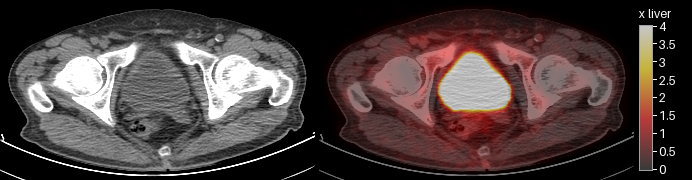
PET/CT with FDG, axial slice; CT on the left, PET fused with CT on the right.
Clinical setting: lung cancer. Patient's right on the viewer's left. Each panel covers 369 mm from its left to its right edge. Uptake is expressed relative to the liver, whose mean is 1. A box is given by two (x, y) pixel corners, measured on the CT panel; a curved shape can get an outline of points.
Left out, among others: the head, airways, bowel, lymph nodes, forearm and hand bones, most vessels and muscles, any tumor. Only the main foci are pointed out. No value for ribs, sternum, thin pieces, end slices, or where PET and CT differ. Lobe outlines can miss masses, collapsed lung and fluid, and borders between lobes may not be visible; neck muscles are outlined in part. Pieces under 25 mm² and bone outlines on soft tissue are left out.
The slice passes through the pelvis.
Structures:
- Bladder: (122, 50)-(188, 109); peak above the display maximum of 4 x liver
- Left femoral artery: (215, 34)-(223, 41)
- Right femoral artery: (91, 37)-(98, 44)
- Left femoral vein: (206, 39)-(214, 46)
- Right femoral vein: (100, 40)-(107, 47)
- Left gluteus maximus: (180, 109)-(283, 157); about 0.3 x liver
- Right gluteus maximus: (39, 114)-(146, 163); about 0.4 x liver
- Left iliopsoas muscle: (222, 34)-(255, 58); about 0.3 x liver
- Right iliopsoas muscle: (61, 37)-(91, 53); about 0.5 x liver
- Left acetabulum, superior pubic ramus and ischium: outline (176, 42) (215, 56) (218, 59) (211, 69) (211, 79) (240, 97) (218, 117) (209, 117) (209, 99) (200, 67) (181, 59) (172, 45); about 0.7 x liver
- Right pelvic bone around the acetabulum: outline (133, 44) (138, 45) (133, 59) (114, 74) (108, 103) (112, 120) (110, 125) (74, 99) (94, 92) (105, 84) (107, 74) (98, 61) (98, 56) (126, 49); about 0.8 x liver
- Coccyx or lowest sacrum: (160, 146)-(169, 155)
- Left femur: (216, 55)-(292, 105); about 0.2 x liver
- Right femur: (54, 56)-(102, 96) and (29, 83)-(51, 111); about 0.3 x liver